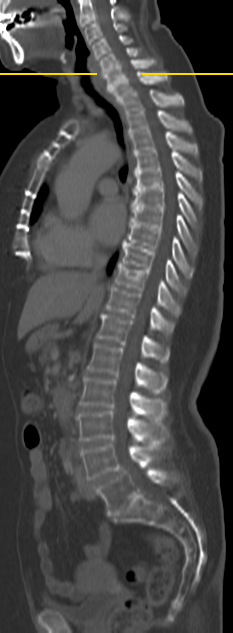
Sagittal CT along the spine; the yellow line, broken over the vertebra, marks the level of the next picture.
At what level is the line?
Level: C6.
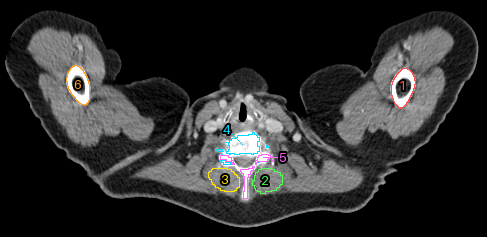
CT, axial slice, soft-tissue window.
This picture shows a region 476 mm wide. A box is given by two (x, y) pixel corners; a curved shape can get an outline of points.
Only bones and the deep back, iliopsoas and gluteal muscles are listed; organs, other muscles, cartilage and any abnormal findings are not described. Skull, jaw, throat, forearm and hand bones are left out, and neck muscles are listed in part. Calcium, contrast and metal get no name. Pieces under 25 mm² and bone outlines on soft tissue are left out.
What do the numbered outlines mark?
1: left humerus
2: left deep back muscles (part)
3: right deep back muscles (part)
4: C6 vertebra
5: C7 vertebra
6: right humerus